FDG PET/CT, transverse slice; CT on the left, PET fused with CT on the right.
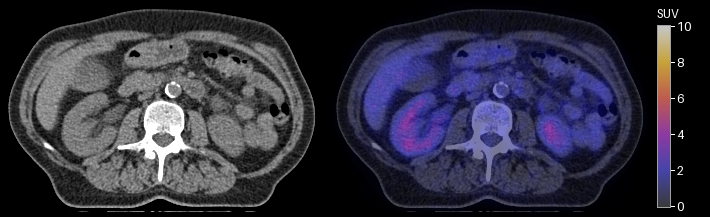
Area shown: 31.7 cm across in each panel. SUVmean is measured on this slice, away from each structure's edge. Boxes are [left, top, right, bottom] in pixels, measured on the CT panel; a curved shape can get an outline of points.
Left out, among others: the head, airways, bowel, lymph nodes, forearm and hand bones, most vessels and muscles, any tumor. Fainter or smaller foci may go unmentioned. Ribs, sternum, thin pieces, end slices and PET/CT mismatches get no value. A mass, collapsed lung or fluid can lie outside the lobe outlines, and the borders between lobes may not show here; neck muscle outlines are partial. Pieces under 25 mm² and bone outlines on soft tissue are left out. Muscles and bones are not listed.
The slice passes through the abdomen.
| Structure | Location | Uptake |
|---|---|---|
| gallbladder | [75, 57, 108, 85] | SUVmean about 1.4 |
| left kidney | [208, 116, 242, 155] | SUVmean about 2.7 |
| right kidney | [62, 93, 116, 155] | SUVmean about 2.8 |
| liver | outline 102,43 110,43 113,47 86,55 77,63 73,79 57,102 53,127 43,127 35,112 35,100 49,69 58,57 71,49 | SUVmean about 1.9 |
| pancreas | [132, 71, 150, 81] | - |
| stomach | [134, 40, 188, 64] | SUVmean about 1.7 |
| aorta | [165, 82, 181, 96] | - |
| inferior vena cava | [142, 91, 151, 98] | - |